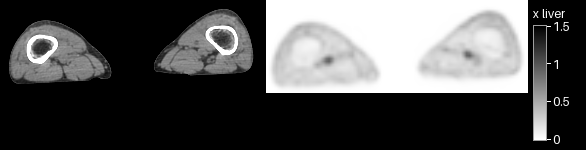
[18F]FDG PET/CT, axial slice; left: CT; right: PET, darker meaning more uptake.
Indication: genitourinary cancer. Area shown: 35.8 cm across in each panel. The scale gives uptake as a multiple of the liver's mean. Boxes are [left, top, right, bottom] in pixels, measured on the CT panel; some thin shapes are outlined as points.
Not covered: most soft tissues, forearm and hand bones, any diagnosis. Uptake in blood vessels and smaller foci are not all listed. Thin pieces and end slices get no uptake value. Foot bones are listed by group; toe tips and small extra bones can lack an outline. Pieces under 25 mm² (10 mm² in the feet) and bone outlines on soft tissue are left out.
Thigh level.
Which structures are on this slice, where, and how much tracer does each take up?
Left femur, [206, 25, 237, 55], mean uptake 0.1 times the liver's. Right femur [27, 34, 57, 63]: mean uptake 0.1 times the liver's.